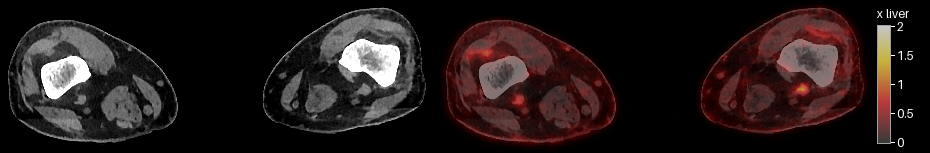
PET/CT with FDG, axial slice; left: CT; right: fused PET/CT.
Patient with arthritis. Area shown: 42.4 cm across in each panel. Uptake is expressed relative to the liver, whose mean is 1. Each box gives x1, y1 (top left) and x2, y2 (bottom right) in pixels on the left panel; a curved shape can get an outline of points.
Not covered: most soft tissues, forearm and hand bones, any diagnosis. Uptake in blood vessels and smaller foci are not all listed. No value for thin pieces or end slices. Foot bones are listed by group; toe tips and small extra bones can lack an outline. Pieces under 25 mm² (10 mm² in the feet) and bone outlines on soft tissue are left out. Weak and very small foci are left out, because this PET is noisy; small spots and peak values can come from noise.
The slice passes through the thighs.
On this slice:
- Left femur: x1=340 y1=38 x2=400 y2=86; mean uptake 0.1 times the liver's
- Right femur: x1=40 y1=55 x2=90 y2=98; mean uptake 0.1 times the liver's